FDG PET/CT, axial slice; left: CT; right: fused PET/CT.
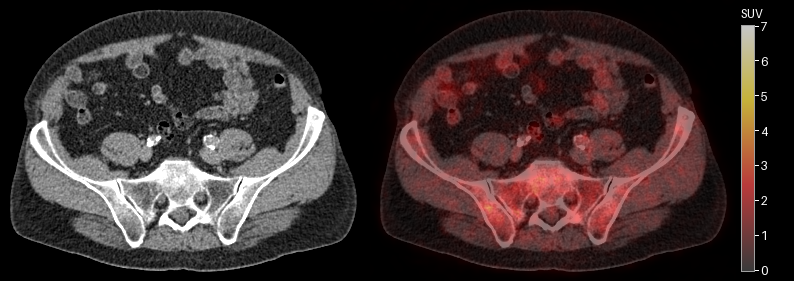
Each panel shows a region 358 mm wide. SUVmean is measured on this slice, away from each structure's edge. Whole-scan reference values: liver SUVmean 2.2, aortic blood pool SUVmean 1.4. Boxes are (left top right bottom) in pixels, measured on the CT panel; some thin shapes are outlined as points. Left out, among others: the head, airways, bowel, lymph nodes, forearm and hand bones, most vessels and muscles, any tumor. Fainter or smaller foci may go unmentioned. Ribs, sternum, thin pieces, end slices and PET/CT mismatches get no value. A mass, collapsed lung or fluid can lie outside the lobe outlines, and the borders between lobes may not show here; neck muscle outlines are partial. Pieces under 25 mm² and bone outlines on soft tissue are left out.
Pelvic level.
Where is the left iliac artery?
At (204 135 218 148).
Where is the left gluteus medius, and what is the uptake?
Outline 325,132 334,143 334,162 323,190 314,196 254,213 254,203 265,189 282,175 306,163; SUVmean about 0.9.
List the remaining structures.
Right iliac artery: (147 135 158 145)
Sacrum: (118 160 240 231); SUVmean about 2.0
Right psoas: (104 134 140 163); SUVmean about 0.8
Left ilium: outline 308,106 315,107 324,115 317,139 294,165 261,187 235,240 222,242 218,234 222,211 238,193 244,177 263,177 295,154 304,136; SUVmean about 1.7
Left deep back muscles: (188 227 215 248); SUVmean about 0.7
Left iliac vein: (201 149 221 163)
Right deep back muscles: (147 226 178 250); SUVmean about 1.1
Right ilium: outline 42,120 47,121 47,131 56,153 73,171 96,181 118,178 118,191 143,220 144,236 138,247 131,247 127,242 100,194 37,153 31,143 31,131; SUVmean about 1.8
Right gluteus maximus: (70 217 118 245); SUVmean about 0.7
Left iliopsoas: (219 118 304 174); SUVmean about 1.0
Right iliacus: outline 56,140 70,157 100,158 117,174 94,177 77,171 59,153; SUVmean about 0.8
Right gluteus medius: outline 28,152 59,177 100,198 109,214 99,216 74,210 37,193 25,166; SUVmean about 0.8
Left gluteus maximus: (244 209 297 242); SUVmean about 0.7
Right iliac vein: (139 147 152 160)